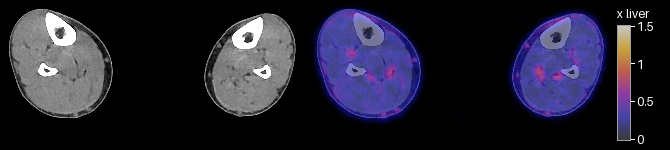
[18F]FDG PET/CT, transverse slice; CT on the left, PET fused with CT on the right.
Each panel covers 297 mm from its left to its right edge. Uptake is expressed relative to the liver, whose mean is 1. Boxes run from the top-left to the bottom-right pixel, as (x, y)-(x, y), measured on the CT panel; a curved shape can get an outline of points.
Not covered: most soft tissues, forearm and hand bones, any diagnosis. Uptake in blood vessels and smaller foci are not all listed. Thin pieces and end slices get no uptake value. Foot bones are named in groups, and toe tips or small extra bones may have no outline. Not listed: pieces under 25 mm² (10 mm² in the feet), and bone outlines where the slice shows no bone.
Lower legs.
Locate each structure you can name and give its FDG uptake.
Left fibula: (255, 64)-(271, 79). The right fibula is at (38, 63)-(57, 77). Left tibia, (232, 17)-(263, 50), mean uptake 0.1 times the liver's. Right tibia, (46, 12)-(76, 47), mean uptake 0.1 times the liver's.